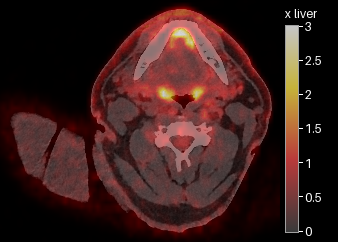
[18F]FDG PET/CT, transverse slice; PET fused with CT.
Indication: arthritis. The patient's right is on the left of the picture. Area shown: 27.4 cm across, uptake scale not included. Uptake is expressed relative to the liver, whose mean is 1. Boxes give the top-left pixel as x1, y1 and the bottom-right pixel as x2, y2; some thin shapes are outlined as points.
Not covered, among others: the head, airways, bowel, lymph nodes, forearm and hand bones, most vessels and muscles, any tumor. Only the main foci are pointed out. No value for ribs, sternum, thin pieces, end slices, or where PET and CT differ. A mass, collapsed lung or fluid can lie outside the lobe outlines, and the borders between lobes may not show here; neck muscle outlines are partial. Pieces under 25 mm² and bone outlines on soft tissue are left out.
Level of the middle cervical spine.
Cervical vertebra x1=152 y1=121 x2=210 y2=152 and x1=202 y1=125 x2=211 y2=132: about 0.7 x liver.
Focal uptake at the level of the middle of the neck, over 4 cm in front of the spine, near the midline, at x1=170 y1=27 x2=194 y2=48: peak above the display maximum of 3 x liver. A focus of increased uptake lies at the level of the middle of the neck, right of the midline, in front of the spine, at x1=157 y1=86 x2=174 y2=100; peak above the display maximum of 3 x liver. A focus of increased uptake lies at the level of the middle of the neck, left of the midline, in front of the spine, at x1=191 y1=86 x2=204 y2=100; up to 2.8 x liver. Focal uptake at the level of the middle of the neck, over 4 cm in front of the spine, near the midline, at x1=174 y1=10 x2=187 y2=14: up to 1.5 x liver.